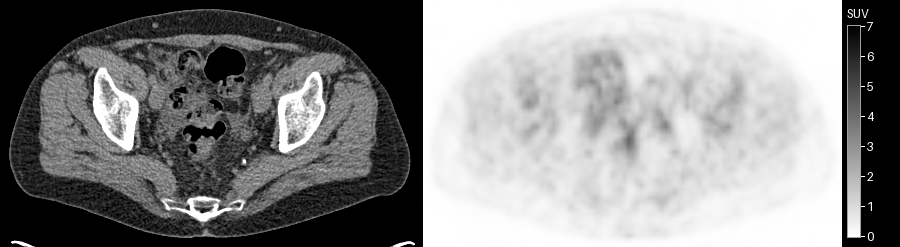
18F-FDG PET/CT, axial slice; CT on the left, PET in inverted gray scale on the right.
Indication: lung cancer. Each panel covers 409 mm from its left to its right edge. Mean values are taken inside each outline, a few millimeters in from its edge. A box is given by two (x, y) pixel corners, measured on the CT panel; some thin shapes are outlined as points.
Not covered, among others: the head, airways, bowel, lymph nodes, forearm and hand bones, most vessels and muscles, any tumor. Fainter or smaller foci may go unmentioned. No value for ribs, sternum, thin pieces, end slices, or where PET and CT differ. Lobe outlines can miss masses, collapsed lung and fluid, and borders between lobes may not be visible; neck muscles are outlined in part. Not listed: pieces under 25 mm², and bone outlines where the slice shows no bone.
Pelvic level.
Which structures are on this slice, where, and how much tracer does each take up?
| Structure | Location | Uptake |
|---|---|---|
| left external iliac artery | (262, 72)-(272, 85) | - |
| right external iliac artery | (149, 74)-(155, 85) | - |
| left external iliac vein | (253, 82)-(269, 111) | SUVmean 1.6 |
| right external iliac vein | (149, 85)-(163, 108) | SUVmean 1.2 |
| left gluteus maximus | outline (361, 151) (366, 151) (368, 165) (360, 175) (309, 185) (263, 210) (250, 211) (247, 208) (273, 183) (292, 172) | SUVmean 0.7 |
| right gluteus maximus | outline (45, 140) (73, 154) (96, 162) (112, 163) (131, 172) (151, 189) (161, 211) (150, 211) (124, 191) (101, 182) (53, 173) (42, 162) | SUVmean 0.8 |
| left gluteus medius | (301, 86)-(372, 162) | SUVmean 1.1 |
| right gluteus medius | (42, 79)-(84, 150) | SUVmean 1.1 |
| left gluteus minimus | outline (336, 82) (346, 85) (342, 116) (320, 144) (306, 147) (329, 110) | SUVmean 1.1 |
| right gluteus minimus | outline (75, 74) (83, 82) (86, 105) (103, 129) (106, 141) (85, 130) (70, 110) (67, 82) (70, 75) | SUVmean 1.1 |
| left iliopsoas | (272, 54)-(337, 93) | SUVmean 0.9 |
| right iliopsoas | (84, 51)-(146, 98) | SUVmean 1.2 |
| left ilium and acetabulum | (278, 72)-(325, 151) | SUVmean 1.8 |
| right ilium | (93, 68)-(138, 150) | SUVmean 1.7 |
| sacrum | (161, 197)-(243, 221) | SUVmean 0.7 |